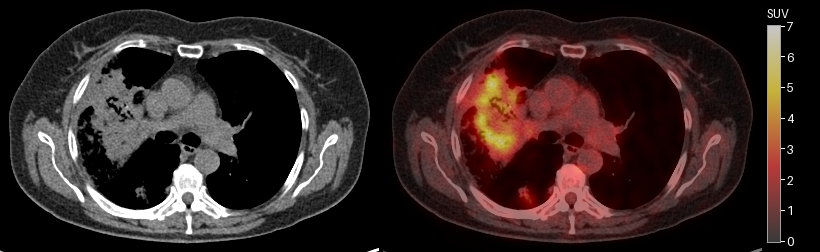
18F-FDG PET/CT, axial slice; CT on the left, PET fused with CT on the right.
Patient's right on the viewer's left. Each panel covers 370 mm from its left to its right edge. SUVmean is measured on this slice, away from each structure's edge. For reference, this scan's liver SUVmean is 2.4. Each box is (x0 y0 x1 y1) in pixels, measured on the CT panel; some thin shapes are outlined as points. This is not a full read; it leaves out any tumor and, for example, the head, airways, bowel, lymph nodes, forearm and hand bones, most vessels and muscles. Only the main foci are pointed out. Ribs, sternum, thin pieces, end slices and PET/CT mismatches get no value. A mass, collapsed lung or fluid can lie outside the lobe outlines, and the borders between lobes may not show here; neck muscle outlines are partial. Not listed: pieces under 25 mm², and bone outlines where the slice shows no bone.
Chest.
The left lower lobe is at (207 151 294 209), SUVmean 0.5, well below the liver. Right lower lobe, (99 145 178 207), SUVmean 0.6, well below the liver. Left upper lobe (198 51 300 160): SUVmean 0.4, well below the liver. Right upper lobe, (108 48 170 87) and (144 142 155 150), SUVmean 0.6, well below the liver. Aorta (162 78 192 106) and (194 148 220 173): SUVmean 1.5, below the liver. The pulmonary artery is at outline 201,93 207,94 212,101 213,118 232,139 235,152 214,149 193,123 173,129 151,129 151,125 186,110, SUVmean 1.5, below the liver. Left deep back muscles, (193 213 223 229), SUVmean 1.0. Right deep back muscles, (154 213 184 229), SUVmean 1.1. Left scapula: (294 134 337 194). Right scapula at outline 40,132 51,139 54,145 55,165 62,175 79,190 83,200 79,198 55,168 52,161 52,149 39,138 38,134. Sternum at (177 45 202 57). Vertebrae (parts of two levels): (174 165 201 189) and (159 190 186 218) and (190 190 218 217) and (185 215 190 232). Right ribs at (114 41 141 50) and (73 76 87 103) and (68 131 76 161) and outline 88,187 111,204 127,210 148,210 157,206 168,197 172,187 175,198 155,218 122,217 111,214 97,203. Left ribs at (236 44 263 53) and (285 71 298 89) and (301 110 307 129) and (282 154 301 195) and (201 187 232 216).
Increased uptake in the chest, right of the midline covers (91 73 134 152) (peak SUV 6.0 in this picture).